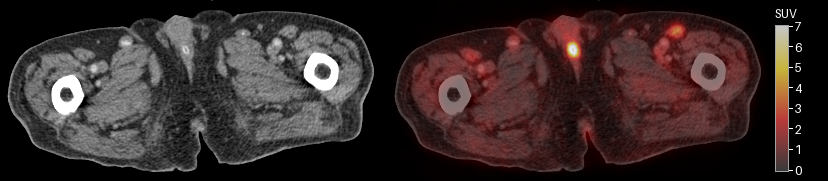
PET/CT with FDG, transverse slice; CT on the left, PET fused with CT on the right.
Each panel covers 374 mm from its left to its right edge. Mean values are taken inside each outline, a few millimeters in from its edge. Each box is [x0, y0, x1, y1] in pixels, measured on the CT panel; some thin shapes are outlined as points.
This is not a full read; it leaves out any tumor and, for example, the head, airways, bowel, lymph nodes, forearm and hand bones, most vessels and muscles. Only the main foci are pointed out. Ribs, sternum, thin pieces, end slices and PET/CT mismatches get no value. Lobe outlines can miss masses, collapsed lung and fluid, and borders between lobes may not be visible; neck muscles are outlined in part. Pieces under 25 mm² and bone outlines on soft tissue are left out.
Upper thighs.
Anatomy and uptake:
Left gluteus maximus: [259, 102, 330, 139]; SUVmean 0.8
Right gluteus maximus: [65, 128, 139, 156]; SUVmean 0.9
Left femur: [304, 52, 338, 90]; SUVmean 0.6
Right femur: [51, 75, 83, 114]; SUVmean 0.4
Focal uptake in the region below the hip bones, right of the midline, at [180, 43, 190, 56]: peak above SUV 7, the top of the scale.